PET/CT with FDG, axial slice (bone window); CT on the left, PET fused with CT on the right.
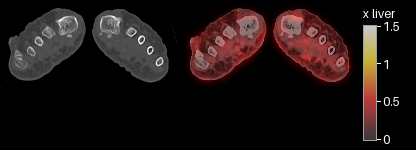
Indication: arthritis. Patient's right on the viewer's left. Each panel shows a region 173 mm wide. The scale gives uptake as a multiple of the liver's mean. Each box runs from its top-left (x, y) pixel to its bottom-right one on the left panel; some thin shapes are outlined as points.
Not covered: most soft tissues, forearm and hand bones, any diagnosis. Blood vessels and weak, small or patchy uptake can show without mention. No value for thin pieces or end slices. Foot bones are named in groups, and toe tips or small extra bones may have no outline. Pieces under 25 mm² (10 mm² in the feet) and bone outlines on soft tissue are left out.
Ankle or foot level.
Left metatarsals, (100, 15) to (119, 35) and (126, 27) to (136, 37) and (138, 35) to (145, 44) and (155, 56) to (164, 66) and (148, 45) to (153, 55), about 0.2 x liver. Right metatarsals (57, 15) to (78, 37) and (26, 27) to (53, 55) and (16, 53) to (25, 67): about 0.1 x liver.